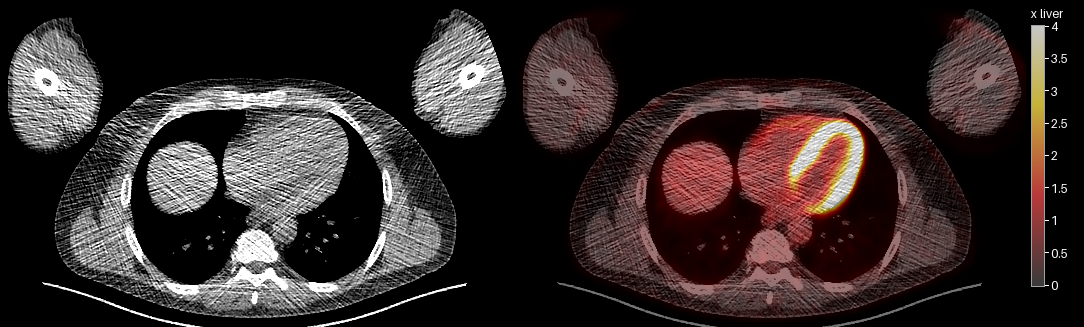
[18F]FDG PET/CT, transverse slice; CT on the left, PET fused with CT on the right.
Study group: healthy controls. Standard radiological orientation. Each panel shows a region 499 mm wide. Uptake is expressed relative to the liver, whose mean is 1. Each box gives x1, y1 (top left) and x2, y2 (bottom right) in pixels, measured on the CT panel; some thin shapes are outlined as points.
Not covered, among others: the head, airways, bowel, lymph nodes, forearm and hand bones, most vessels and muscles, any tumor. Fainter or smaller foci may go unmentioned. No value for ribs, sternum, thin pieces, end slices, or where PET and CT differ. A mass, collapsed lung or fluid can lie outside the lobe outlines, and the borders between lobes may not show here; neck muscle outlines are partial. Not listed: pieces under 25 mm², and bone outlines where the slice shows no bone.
Lower chest and upper abdomen.
Liver, x1=149 y1=146 x2=214 y2=208, here 1.0 times the whole liver's mean. The lower lobe of the left lung is at x1=284 y1=195 x2=382 y2=282, about 0.3 x liver. Lower lobe of the right lung, x1=131 y1=161 x2=247 y2=283, about 0.3 x liver. Middle lobe of the right lung x1=140 y1=111 x2=245 y2=171: about 0.1 x liver. Upper lobe of the left lung, x1=331 y1=114 x2=382 y2=199, about 0.2 x liver. Heart muscle, outline 320,121 330,122 343,132 347,141 346,166 338,186 329,197 315,206 299,207 299,202 312,198 330,183 339,161 337,136 327,129 314,131 304,139 275,183 271,173 294,138, above the display maximum of 4 x liver. Left atrium, x1=259 y1=187 x2=296 y2=212, about 1.3 x liver. The right atrium is at x1=223 y1=150 x2=270 y2=200, about 0.9 x liver. The left ventricle is at x1=276 y1=130 x2=339 y2=203, about 1.6 x liver. The right ventricle is at x1=240 y1=115 x2=318 y2=174, about 1.1 x liver. The aorta is at x1=272 y1=218 x2=297 y2=243, about 0.9 x liver. Left paraspinal muscles x1=260 y1=282 x2=306 y2=304: about 0.3 x liver. The right paraspinal muscles are at x1=208 y1=281 x2=250 y2=304, about 0.3 x liver. Left humerus x1=458 y1=64 x2=484 y2=89: about 0.3 x liver. Right humerus x1=34 y1=68 x2=59 y2=96: about 0.2 x liver. Sternum at x1=240 y1=93 x2=273 y2=106. Vertebrae (parts of two levels), x1=237 y1=230 x2=276 y2=261 and outline 240,270 253,275 273,270 276,276 286,281 287,286 284,289 280,288 272,278 265,278 256,286 247,278 231,280 228,283 and x1=253 y1=292 x2=256 y2=303, about 0.6 x liver. The right ribs are at x1=154 y1=115 x2=167 y2=131 and x1=122 y1=176 x2=130 y2=204 and x1=126 y1=229 x2=141 y2=261 and x1=166 y1=284 x2=201 y2=294. Left ribs at x1=336 y1=112 x2=358 y2=129 and x1=382 y1=170 x2=390 y2=203 and x1=365 y1=233 x2=384 y2=269 and x1=305 y1=282 x2=336 y2=291.